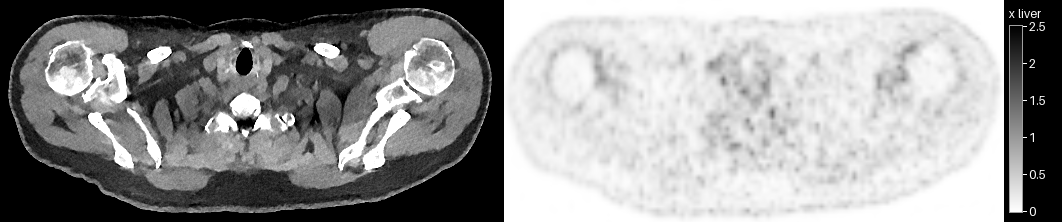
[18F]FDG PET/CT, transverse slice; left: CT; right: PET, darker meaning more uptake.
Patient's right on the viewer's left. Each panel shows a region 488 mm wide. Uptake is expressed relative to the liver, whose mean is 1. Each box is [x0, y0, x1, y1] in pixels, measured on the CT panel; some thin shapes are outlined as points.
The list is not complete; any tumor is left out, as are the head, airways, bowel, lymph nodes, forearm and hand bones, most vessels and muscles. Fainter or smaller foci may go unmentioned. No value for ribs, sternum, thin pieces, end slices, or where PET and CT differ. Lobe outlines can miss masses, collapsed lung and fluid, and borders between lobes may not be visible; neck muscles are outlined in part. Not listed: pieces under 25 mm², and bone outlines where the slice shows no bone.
Lower neck and top of the chest.
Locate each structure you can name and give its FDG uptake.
[{"structure": "left thyroid lobe", "location": "[262, 57, 271, 79]"}, {"structure": "right thyroid lobe", "location": "[217, 57, 227, 77]"}, {"structure": "left deep back muscles", "location": "[253, 130, 289, 163]", "uptake": "mean uptake 0.4 times the liver's"}, {"structure": "right deep back muscles", "location": "[204, 133, 240, 161]", "uptake": "mean uptake 0.5 times the liver's"}, {"structure": "left clavicle", "location": "[311, 41, 336, 56]"}, {"structure": "right clavicle", "location": "[149, 44, 175, 60]"}, {"structure": "left humerus", "location": "[403, 37, 454, 94]", "uptake": "mean uptake 0.1 times the liver's"}, {"structure": "right humerus", "location": "[45, 40, 93, 96]", "uptake": "mean uptake 0.1 times the liver's"}, {"structure": "left scapula", "location": "outline 400,77 405,78 422,97 422,102 408,104 410,117 383,143 380,165 365,169 352,162 341,169 341,157 346,150 366,139 380,110 381,95", "uptake": "mean uptake 0.3 times the liver's"}, {"structure": "right scapula", "location": "outline 106,54 115,55 121,63 125,96 119,106 141,126 147,139 158,150 158,166 145,156 137,157 132,169 120,165 113,140 91,123 93,106 80,102 80,94 96,78 105,80 110,76 110,69 102,60", "uptake": "mean uptake 0.4 times the liver's"}, {"structure": "vertebrae (parts of two levels)", "location": "[230, 93, 260, 115] and [205, 113, 237, 131] and [254, 115, 286, 131]", "uptake": "mean uptake 0.5 times the liver's"}, {"structure": "left rib", "location": "[283, 114, 294, 124]"}]